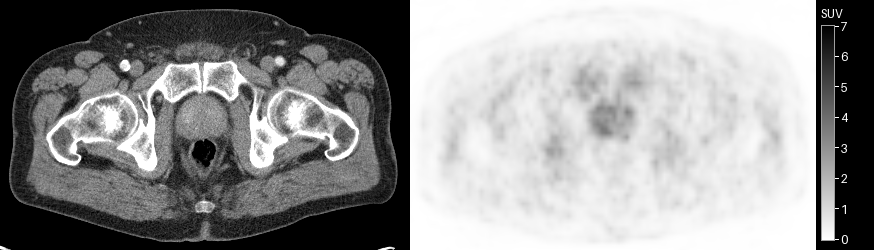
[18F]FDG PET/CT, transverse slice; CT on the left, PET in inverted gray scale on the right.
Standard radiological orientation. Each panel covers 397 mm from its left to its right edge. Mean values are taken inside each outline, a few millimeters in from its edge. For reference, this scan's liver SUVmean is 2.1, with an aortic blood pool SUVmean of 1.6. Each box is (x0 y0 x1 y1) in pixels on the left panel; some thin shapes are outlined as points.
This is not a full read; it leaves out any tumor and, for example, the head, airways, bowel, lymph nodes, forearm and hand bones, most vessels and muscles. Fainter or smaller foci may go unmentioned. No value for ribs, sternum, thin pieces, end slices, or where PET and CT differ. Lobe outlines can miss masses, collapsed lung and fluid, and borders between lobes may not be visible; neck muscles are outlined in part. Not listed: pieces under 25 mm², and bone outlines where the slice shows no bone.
Pelvis.
| Structure | Location | Uptake |
|---|---|---|
| left femoral artery | (275 56 284 65) | - |
| right femoral artery | (120 60 130 69) | - |
| left femoral vein | (260 56 274 71) | - |
| right femoral vein | (131 61 143 75) | - |
| left gluteus maximus | (229 155 374 216) | mean SUV 0.6 |
| right gluteus maximus | (34 161 177 219) | mean SUV 0.6 |
| right gluteus medius | (37 118 43 128) | - |
| left iliopsoas muscle | (289 63 328 99) | mean SUV 0.8 |
| right iliopsoas muscle | (87 66 117 89) | mean SUV 0.9 |
| left acetabulum and ischium | (249 103 287 168) | mean SUV 1.4 |
| left pubis | (203 61 245 100) | mean SUV 1.8 |
| right acetabulum, ischium and pubis | outline 192,63 196,63 199,70 197,91 188,92 174,102 164,99 157,89 151,93 156,165 151,171 146,171 137,165 133,155 118,149 134,130 137,131 140,121 145,123 148,120 148,112 138,93 145,98 146,92 169,64 | mean SUV 1.8 |
| coccyx or lowest sacrum | (197 201 213 211) | - |
| left femur | (266 88 358 160) | mean SUV 0.7 |
| right femur | (46 92 139 165) | mean SUV 0.7 |